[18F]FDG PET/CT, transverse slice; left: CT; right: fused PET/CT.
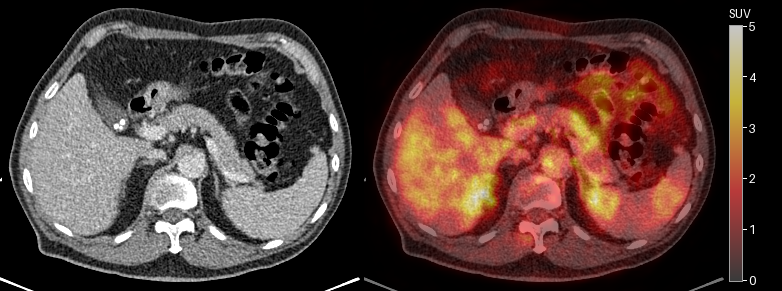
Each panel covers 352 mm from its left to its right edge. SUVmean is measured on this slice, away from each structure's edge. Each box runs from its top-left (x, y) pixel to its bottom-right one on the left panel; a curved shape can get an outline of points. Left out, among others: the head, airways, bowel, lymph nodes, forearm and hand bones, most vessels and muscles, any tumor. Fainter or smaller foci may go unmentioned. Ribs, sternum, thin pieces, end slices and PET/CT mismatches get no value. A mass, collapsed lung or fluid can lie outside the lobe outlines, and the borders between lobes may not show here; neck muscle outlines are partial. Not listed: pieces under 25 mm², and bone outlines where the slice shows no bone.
Abdomen.
Left adrenal gland: (212, 171) to (219, 194). Right adrenal gland: (138, 160) to (154, 165). Gallbladder, (98, 97) to (125, 123), SUVmean 1.0. The liver is at (30, 74) to (149, 234), SUVmean 2.3 away from the focus. Pancreas, outline (181, 104) (202, 107) (216, 118) (233, 137) (239, 156) (253, 169) (254, 180) (221, 166) (217, 143) (199, 125) (192, 123) (172, 130) (158, 122) (158, 118), SUVmean 2.2. The spleen is at (223, 147) to (326, 237), SUVmean 1.8 outside the focus. Stomach (144, 81) to (186, 108): SUVmean 1.0. Aorta (178, 154) to (205, 177): SUVmean 2.5. The inferior vena cava is at (143, 149) to (165, 159). Portal and splenic vein (138, 124) to (166, 139) and (220, 167) to (248, 182) and (206, 137) to (217, 160): SUVmean 2.0. The left deep back muscles are at (181, 231) to (246, 265), SUVmean 0.8. Right deep back muscles, (97, 232) to (166, 260), SUVmean 1.0. The vertebrae (parts of two levels) are at outline (180, 180) (188, 181) (194, 187) (196, 203) (188, 208) (177, 207) (176, 205) (161, 208) (174, 201) (183, 203) (186, 200) (187, 191) (184, 188) (186, 184) and outline (184, 220) (193, 228) (180, 232) (177, 237) (180, 250) (174, 253) (169, 250) (172, 245) (169, 234) (166, 231) (157, 231) (157, 228) (160, 223) (174, 226) and (155, 221) to (160, 228). The right ribs are at (46, 81) to (57, 97) and (30, 121) to (36, 136) and (24, 169) to (31, 191) and (55, 223) to (71, 234) and (115, 232) to (130, 242). The left ribs are at (331, 114) to (337, 130) and (332, 154) to (337, 170) and (312, 203) to (326, 220) and (209, 227) to (225, 239) and (264, 240) to (282, 248).
Focal uptake over the liver, at (103, 188) to (127, 209): peak above SUV 5, the top of the scale. Focal uptake over the spleen, at (227, 192) to (233, 204): peak SUV 4.6 in this picture.